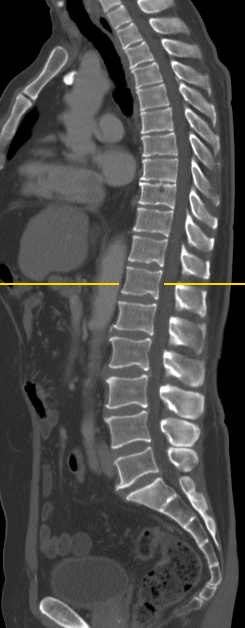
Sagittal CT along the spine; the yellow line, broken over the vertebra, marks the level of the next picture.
The line runs through the body of T12.
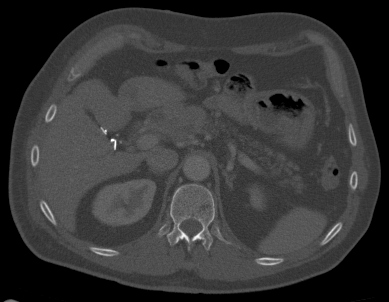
Axial CT, bone window.
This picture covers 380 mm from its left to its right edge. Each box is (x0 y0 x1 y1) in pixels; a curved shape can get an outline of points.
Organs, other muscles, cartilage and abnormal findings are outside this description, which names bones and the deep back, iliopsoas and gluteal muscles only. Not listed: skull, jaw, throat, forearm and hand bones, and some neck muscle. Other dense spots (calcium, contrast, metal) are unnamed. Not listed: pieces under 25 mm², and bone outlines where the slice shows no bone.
T12: (167 184 214 249). The left rib 8 is at (349 124 356 144). The left rib 9 is at (350 171 357 187). The left rib 10 is at (321 222 342 244). Left rib 11 at (256 258 283 264). Left rib 12: (214 229 221 236). Right rib 7 at (69 68 78 80). Right rib 8 at (46 104 55 121). Right rib 9: (32 145 38 164). Right rib 10: (39 201 55 223). Right rib 11 at (89 247 117 255). Right rib 12 at (158 225 168 235). The left paraspinal muscles are at (195 245 255 278). The right paraspinal muscles are at (119 241 183 272).